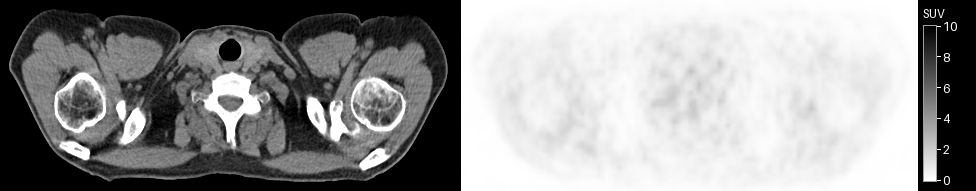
18F-FDG PET/CT, transverse slice; left: CT; right: PET, darker meaning more uptake.
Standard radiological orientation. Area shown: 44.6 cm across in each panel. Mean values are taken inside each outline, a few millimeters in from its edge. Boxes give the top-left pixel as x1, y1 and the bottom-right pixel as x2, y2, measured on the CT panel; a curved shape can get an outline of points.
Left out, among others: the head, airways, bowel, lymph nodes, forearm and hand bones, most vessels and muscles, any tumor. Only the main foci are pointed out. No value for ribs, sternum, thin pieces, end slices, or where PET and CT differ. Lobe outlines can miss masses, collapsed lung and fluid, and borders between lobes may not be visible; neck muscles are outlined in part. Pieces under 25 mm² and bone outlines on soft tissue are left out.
Level of the lower cervical spine.
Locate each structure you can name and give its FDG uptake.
Left thyroid lobe: x1=244 y1=43 x2=259 y2=69. The right thyroid lobe is at x1=202 y1=42 x2=218 y2=68. Left deep back muscles (part) x1=238 y1=117 x2=265 y2=148: SUVmean 0.9. Right deep back muscles (part), x1=191 y1=113 x2=220 y2=145, SUVmean 0.8. Left clavicle, x1=307 y1=97 x2=327 y2=134, SUVmean 0.7. Right clavicle x1=118 y1=108 x2=144 y2=144: SUVmean 1.0. Left humerus x1=351 y1=77 x2=404 y2=131: SUVmean 0.5. The right humerus is at x1=54 y1=72 x2=106 y2=132, SUVmean 0.6. Left scapula, x1=327 y1=103 x2=368 y2=141 and x1=360 y1=148 x2=387 y2=169, SUVmean 0.8. Right scapula, x1=60 y1=141 x2=88 y2=159 and x1=117 y1=101 x2=129 y2=128, SUVmean 0.7. Cervical vertebrae (parts of two levels), x1=217 y1=73 x2=245 y2=82 and outline 214,80 231,86 248,80 249,96 267,93 270,97 267,102 257,102 259,110 245,112 236,120 234,147 228,141 223,119 206,107 202,99 192,101 192,93 210,96 214,92, SUVmean 1.3.